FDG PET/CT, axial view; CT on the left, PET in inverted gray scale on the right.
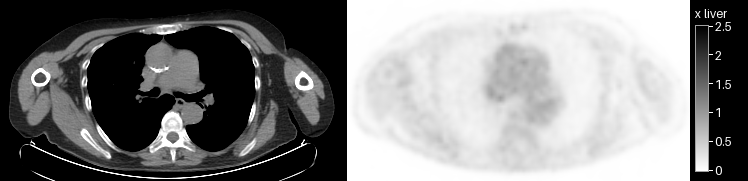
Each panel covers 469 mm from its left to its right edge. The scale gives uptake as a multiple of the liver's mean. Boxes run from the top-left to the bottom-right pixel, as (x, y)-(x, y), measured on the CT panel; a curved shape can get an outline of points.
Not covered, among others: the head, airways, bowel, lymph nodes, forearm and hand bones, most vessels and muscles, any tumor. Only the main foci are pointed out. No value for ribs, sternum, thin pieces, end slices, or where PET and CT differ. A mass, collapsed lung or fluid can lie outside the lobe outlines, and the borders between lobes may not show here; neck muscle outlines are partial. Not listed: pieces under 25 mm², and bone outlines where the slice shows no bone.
Thoracic level.
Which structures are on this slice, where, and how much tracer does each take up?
[{"structure": "left lower lobe", "location": "(186, 92)-(253, 150)", "uptake": "mean uptake 0.1 times the liver's"}, {"structure": "right lower lobe", "location": "(107, 95)-(174, 150)", "uptake": "mean uptake 0.2 times the liver's"}, {"structure": "left upper lobe", "location": "(165, 27)-(254, 97)", "uptake": "mean uptake 0.1 times the liver's"}, {"structure": "right upper lobe", "location": "(87, 33)-(161, 133)", "uptake": "mean uptake 0.2 times the liver's"}, {"structure": "aorta", "location": "(145, 43)-(172, 68) and (181, 103)-(202, 124)", "uptake": "mean uptake 0.7 times the liver's"}, {"structure": "pulmonary artery", "location": "(159, 50)-(198, 89) and (206, 97)-(213, 104)", "uptake": "mean uptake 0.7 times the liver's"}, {"structure": "left deep back muscles", "location": "(177, 149)-(199, 160)"}, {"structure": "right deep back muscles", "location": "(146, 148)-(169, 160)", "uptake": "mean uptake 0.4 times the liver's"}, {"structure": "left humerus", "location": "(295, 72)-(312, 89)", "uptake": "mean uptake 0.3 times the liver's"}, {"structure": "right humerus", "location": "(31, 68)-(49, 85)", "uptake": "mean uptake 0.4 times the liver's"}, {"structure": "left scapula", "location": "(240, 140)-(254, 154)"}, {"structure": "right scapula", "location": "outline (83, 128) (102, 149) (108, 152) (108, 157) (84, 138) (81, 133)"}, {"structure": "sternum", "location": "(156, 25)-(178, 34)"}, {"structure": "vertebrae (parts of two levels)", "location": "(163, 113)-(180, 122) and outline (167, 119) (180, 122) (182, 138) (194, 147) (193, 151) (183, 146) (166, 145) (153, 152) (150, 151) (162, 138) (163, 123) and (170, 147)-(174, 160)"}, {"structure": "right ribs", "location": "(92, 44)-(101, 52) and (83, 60)-(88, 69) and (82, 77)-(86, 87) and (86, 96)-(91, 110) and (97, 125)-(118, 151) and (150, 132)-(162, 147)"}, {"structure": "left ribs", "location": "(219, 27)-(230, 31) and (242, 40)-(249, 48) and (253, 58)-(258, 67) and (255, 77)-(259, 90) and (248, 104)-(255, 122) and (184, 132)-(188, 141)"}]